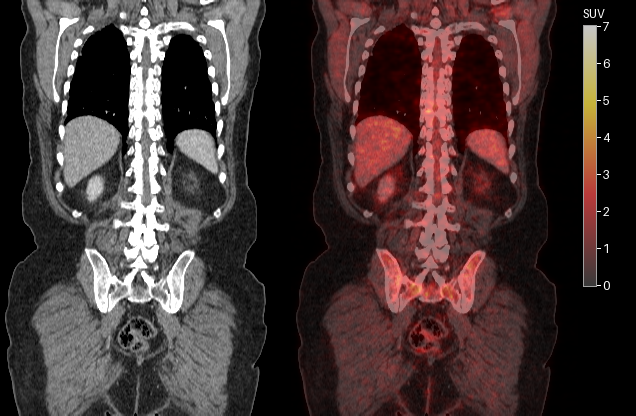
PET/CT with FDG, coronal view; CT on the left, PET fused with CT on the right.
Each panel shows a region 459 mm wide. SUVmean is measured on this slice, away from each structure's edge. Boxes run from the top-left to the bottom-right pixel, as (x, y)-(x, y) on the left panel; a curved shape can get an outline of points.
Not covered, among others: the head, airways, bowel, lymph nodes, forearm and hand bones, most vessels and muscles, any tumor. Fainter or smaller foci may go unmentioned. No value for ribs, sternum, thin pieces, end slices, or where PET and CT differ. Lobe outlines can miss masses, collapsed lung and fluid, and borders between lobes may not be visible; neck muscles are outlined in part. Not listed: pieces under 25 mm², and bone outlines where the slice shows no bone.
The plane lies in the back part of the trunk.
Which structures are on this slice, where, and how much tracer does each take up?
Right kidney at (86, 176)-(103, 201). Liver, (63, 116)-(118, 186), SUVmean 2.1. The left lower lobe is at (161, 36)-(215, 151), SUVmean 0.7, well below the liver. Right lower lobe, (65, 60)-(129, 153), SUVmean 0.7, well below the liver. The right upper lobe is at (76, 24)-(128, 65), SUVmean 0.7, well below the liver. Spleen (175, 129)-(218, 173): SUVmean 2.1, similar to the liver. Left deep back muscles (147, 0)-(164, 23) and (160, 236)-(182, 252): SUVmean 1.1. The right deep back muscles are at (102, 232)-(126, 263) and (120, 0)-(140, 23), SUVmean 1.1. The left gluteus maximus is at (161, 287)-(234, 415), SUVmean 0.7. Right gluteus maximus, (35, 281)-(115, 415), SUVmean 0.7. Left gluteus medius (185, 259)-(206, 299): SUVmean 0.7. Right gluteus medius (76, 255)-(93, 293): SUVmean 0.8. Left ilium, (167, 249)-(193, 312), SUVmean 2.2. Right ilium, (84, 249)-(111, 312), SUVmean 2.1. Sacrum (108, 268)-(168, 310): SUVmean 2.4. Left clavicle at (200, 0)-(213, 5). Left scapula, outline (215, 17) (221, 17) (223, 22) (229, 58) (229, 87) (224, 104) (221, 102) (221, 97) (225, 95) (228, 85) (227, 54) (224, 37) (219, 29) (212, 27) (206, 21) (202, 21) (202, 19) (209, 21), SUVmean 0.8. The right scapula is at outline (60, 17) (68, 17) (69, 19) (76, 19) (76, 21) (73, 21) (63, 29) (58, 39) (57, 63) (53, 79) (54, 89) (58, 97) (55, 100) (52, 81), SUVmean 0.8. Vertebrae (parts of 17 levels) (141, 7)-(146, 14) and (120, 11)-(126, 18) and (139, 19)-(149, 27) and (127, 22)-(165, 40) and (134, 39)-(142, 50) and (150, 39)-(162, 51) and (136, 51)-(140, 61) and (151, 51)-(156, 61) and (134, 67)-(142, 83) and (146, 69)-(153, 83) and (133, 84)-(154, 98) and (133, 99)-(154, 113) and (134, 114)-(142, 128) and (144, 114)-(154, 126) and (135, 129)-(140, 140) and (149, 129)-(154, 140) and (134, 142)-(140, 158) and (150, 144)-(156, 156) and (149, 157)-(156, 175) and (131, 159)-(142, 179) and (129, 178)-(140, 194) and (151, 178)-(159, 192) and outline (137, 195) (143, 210) (150, 205) (154, 197) (156, 203) (163, 206) (162, 211) (154, 211) (151, 214) (149, 226) (147, 226) (145, 211) (140, 214) (140, 224) (136, 226) (138, 212) (132, 207) (123, 207) (121, 205) (121, 202) (129, 204) (135, 201) and outline (134, 214) (136, 214) (135, 227) (144, 225) (145, 229) (150, 229) (154, 215) (154, 220) (157, 223) (160, 225) (167, 223) (168, 228) (153, 228) (149, 234) (149, 244) (144, 244) (144, 234) (141, 231) (137, 243) (133, 244) (134, 227) (126, 223) and (113, 219)-(121, 226) and outline (153, 230) (156, 246) (154, 247) (152, 261) (143, 258) (143, 251) (140, 248) (137, 249) (135, 256) (127, 258) (127, 249) (135, 247) (140, 240) (142, 240) (145, 249) (150, 249) (153, 246) (153, 243) (150, 244) and (129, 232)-(131, 243) and (124, 247)-(126, 254) and (154, 247)-(157, 259) and (130, 257)-(146, 267): SUVmean 1.6. Right ribs: (83, 26)-(92, 33) and (121, 26)-(127, 33) and (127, 37)-(132, 44) and (74, 39)-(81, 46) and (71, 51)-(76, 59) and (130, 51)-(135, 61) and (131, 62)-(135, 74) and (68, 66)-(72, 76) and (130, 75)-(134, 91) and (64, 82)-(68, 95) and (129, 92)-(132, 106) and (62, 101)-(65, 115) and (129, 109)-(132, 123) and (59, 126)-(63, 140) and (129, 126)-(134, 138) and (128, 146)-(132, 153) and (57, 154)-(62, 166) and (126, 167)-(131, 175) and (56, 184)-(61, 192) and (72, 210)-(79, 216). Left ribs at (166, 22)-(193, 31) and (163, 36)-(169, 44) and (197, 36)-(206, 44) and (158, 51)-(164, 59) and (204, 51)-(210, 59) and (154, 64)-(160, 76) and (208, 67)-(213, 78) and (154, 77)-(159, 89) and (212, 82)-(217, 95) and (155, 94)-(159, 108) and (214, 103)-(218, 115) and (155, 109)-(160, 121) and (218, 120)-(221, 134) and (156, 126)-(161, 138) and (219, 144)-(223, 158) and (158, 146)-(163, 155) and (160, 165)-(164, 175) and (221, 174)-(224, 183) and (214, 208)-(220, 216).